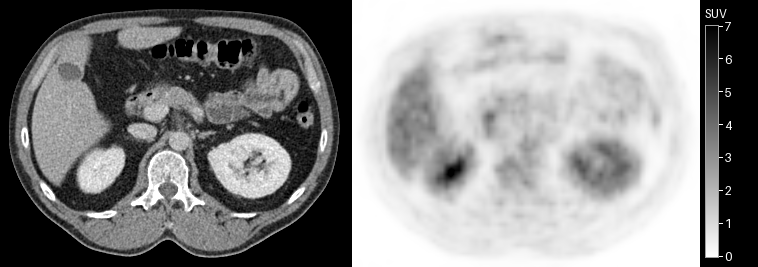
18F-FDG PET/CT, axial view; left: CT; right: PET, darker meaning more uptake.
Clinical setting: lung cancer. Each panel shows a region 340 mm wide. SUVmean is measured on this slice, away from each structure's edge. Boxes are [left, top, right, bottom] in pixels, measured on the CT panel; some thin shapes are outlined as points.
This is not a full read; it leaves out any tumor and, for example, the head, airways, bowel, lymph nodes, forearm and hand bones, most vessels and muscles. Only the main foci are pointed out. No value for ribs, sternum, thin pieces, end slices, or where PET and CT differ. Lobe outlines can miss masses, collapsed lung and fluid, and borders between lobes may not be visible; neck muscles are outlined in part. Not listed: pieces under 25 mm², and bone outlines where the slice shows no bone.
Abdominal level.
| Structure | Location | Uptake |
|---|---|---|
| left adrenal gland | [197, 131, 215, 138] | - |
| gallbladder | [59, 63, 82, 79] | SUVmean 2.7 |
| left kidney | [208, 134, 290, 198] | SUVmean 3.1 |
| right kidney | [77, 148, 124, 193] | SUVmean 4.5 |
| liver | [31, 36, 110, 185] and [117, 26, 181, 48] | SUVmean 2.6 |
| pancreas | [140, 86, 202, 110] | SUVmean 1.7 |
| stomach | [153, 82, 169, 93] | - |
| aorta | [168, 131, 190, 150] | SUVmean 2.3 |
| inferior vena cava | [128, 123, 156, 139] | SUVmean 2.3 |
| portal and splenic vein | [142, 105, 169, 121] and [191, 108, 202, 121] | SUVmean 1.9 |
| left deep back muscles | [177, 206, 245, 246] | SUVmean 0.7 |
| right deep back muscles | [86, 210, 164, 244] | SUVmean 0.8 |
| right psoas | [137, 171, 142, 187] | - |
| vertebra | [133, 151, 202, 210] | SUVmean 2.2 |
| right ribs | [22, 128, 27, 147] and [40, 183, 55, 199] and [88, 211, 115, 218] | - |
| left ribs | [311, 82, 319, 89] and [320, 131, 326, 150] and [288, 188, 302, 202] and [231, 213, 255, 216] | - |
On PET there is increased uptake at [86, 159, 111, 182], in or next to the right kidney (peak above SUV 7, the top of the scale).